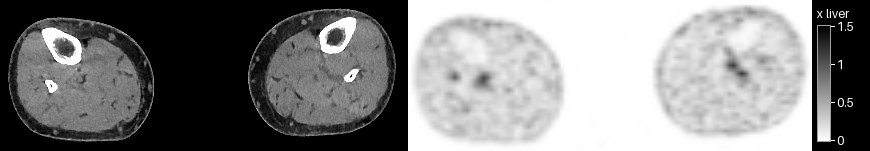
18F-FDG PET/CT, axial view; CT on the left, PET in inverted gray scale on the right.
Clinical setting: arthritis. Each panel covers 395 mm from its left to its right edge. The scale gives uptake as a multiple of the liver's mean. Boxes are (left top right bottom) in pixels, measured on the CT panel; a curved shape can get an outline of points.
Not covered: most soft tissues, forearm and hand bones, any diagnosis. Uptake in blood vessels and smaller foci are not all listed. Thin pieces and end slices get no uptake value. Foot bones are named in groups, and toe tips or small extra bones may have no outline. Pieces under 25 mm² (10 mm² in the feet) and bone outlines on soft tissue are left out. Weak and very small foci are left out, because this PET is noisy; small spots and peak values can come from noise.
The slice passes through the lower legs.
The left fibula is at (344 68 357 82). Right fibula at (45 79 58 93). The left tibia is at (320 16 356 53), mean uptake 0.1 times the liver's. Right tibia, (42 26 82 65), mean uptake 0.1 times the liver's.